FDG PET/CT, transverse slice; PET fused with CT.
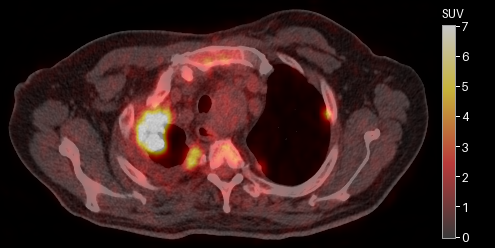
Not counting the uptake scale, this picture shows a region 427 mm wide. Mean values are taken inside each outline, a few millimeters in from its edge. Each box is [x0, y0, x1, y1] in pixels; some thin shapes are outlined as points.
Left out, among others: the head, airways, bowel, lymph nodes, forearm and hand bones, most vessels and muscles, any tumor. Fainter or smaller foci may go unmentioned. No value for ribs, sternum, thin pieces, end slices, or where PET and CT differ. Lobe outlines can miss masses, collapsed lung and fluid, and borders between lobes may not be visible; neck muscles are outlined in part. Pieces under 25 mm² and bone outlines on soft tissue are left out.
The slice passes through the chest.
| Structure | Location | Uptake |
|---|---|---|
| left upper lobe | [247, 65, 328, 183] | SUVmean 0.4 |
| left deep back muscles | [232, 189, 263, 211] | SUVmean 1.1 |
| right deep back muscles | [184, 184, 220, 209] | SUVmean 0.6 |
| right clavicle | [179, 67, 192, 80] | - |
| left scapula | outline 375,129 379,131 379,135 370,142 368,158 350,183 348,196 343,200 325,199 312,203 310,198 313,195 328,196 349,181 366,156 364,135 | - |
| right scapula | outline 64,138 77,147 81,169 91,179 110,190 137,191 148,199 143,203 136,197 102,194 98,197 99,209 90,209 71,160 58,149 | SUVmean 1.1 |
| sternum | [184, 45, 242, 70] | - |
| vertebrae (parts of two levels) | [209, 141, 243, 169] and outline 209,175 215,175 224,182 229,182 232,179 240,181 229,190 228,211 224,211 223,192 207,178 and [233, 175, 242, 180] and [244, 184, 257, 195] | SUVmean 2.9 |
| right ribs | outline 182,53 184,64 171,80 168,94 155,106 147,104 147,99 155,95 158,80 169,66 171,58 and [119, 105, 132, 137] and [201, 156, 205, 163] and outline 119,158 125,159 130,166 145,176 146,180 157,189 147,188 133,180 122,168 | - |
| left ribs | [241, 47, 272, 74] and [279, 55, 303, 72] and [321, 82, 335, 123] and outline 333,149 335,158 331,169 322,183 306,194 292,197 261,191 243,172 245,165 257,178 277,186 300,186 316,174 | - |
A focus of increased uptake lies in the chest, right of the midline, next to a right rib, at [132, 102, 173, 157]; peak above SUV 7, the top of the scale. There is a focus of increased uptake in the chest, right of the midline (peak SUV 5.5 in this picture), at [184, 144, 203, 170]. There is a focus of increased uptake in the chest, left of the midline, next to the left upper lobe and a left rib (peak SUV 4.5 in this picture), at [322, 107, 331, 120].